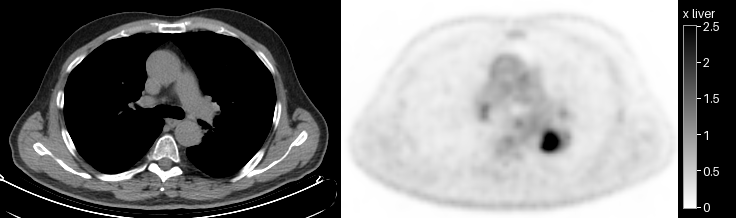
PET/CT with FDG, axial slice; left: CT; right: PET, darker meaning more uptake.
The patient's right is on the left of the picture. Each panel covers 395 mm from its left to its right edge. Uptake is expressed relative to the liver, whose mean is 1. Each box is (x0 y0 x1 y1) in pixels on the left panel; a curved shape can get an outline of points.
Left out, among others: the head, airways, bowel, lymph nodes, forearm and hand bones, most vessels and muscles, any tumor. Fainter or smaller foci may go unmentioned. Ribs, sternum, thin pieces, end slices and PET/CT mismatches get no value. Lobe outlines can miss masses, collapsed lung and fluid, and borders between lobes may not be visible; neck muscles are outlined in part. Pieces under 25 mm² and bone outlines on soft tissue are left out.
The slice passes through the chest.
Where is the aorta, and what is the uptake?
At (146 50 180 83) and (174 119 199 146); mean uptake 0.8 times the liver's.
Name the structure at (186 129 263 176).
Left lower lobe, mean uptake 0.3 times the liver's.
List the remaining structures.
Right lower lobe: (73 119 163 172); mean uptake 0.3 times the liver's
Sternum: (159 23 184 32)
Vertebra: (153 136 178 161) and (148 166 181 180); mean uptake 0.8 times the liver's
Left upper lobe: (172 32 275 139); mean uptake 0.2 times the liver's
Left scapula: outline 302,132 306,134 305,139 300,144 293,145 280,160 261,172 247,175 252,170 263,169 280,159
Right ribs: (110 34 120 38) and (67 57 82 71) and (57 92 63 108) and (62 131 75 154) and outline 145,163 146,165 143,169 128,178 118,180 100,178 103,175 117,175 128,172
Pulmonary artery: (176 73 212 118) and (144 100 150 103); mean uptake 0.8 times the liver's
Left ribs: (258 52 273 72) and (273 104 280 126) and outline 260,151 262,155 257,163 245,175 232,181 240,175 242,169
Right scapula: outline 36,143 41,144 74,171 85,173 89,177 84,177 66,169 49,154 38,153 34,148
Left deep back muscles: (167 177 198 193); mean uptake 0.4 times the liver's
Right deep back muscles: (127 174 159 192); mean uptake 0.4 times the liver's
Right upper lobe: (64 33 168 139); mean uptake 0.2 times the liver's
A focus of increased uptake lies in the left lung field, in or next to the left lower lobe, at (199 129 221 152); peak above 2.5 times the liver's mean, the top of the scale.